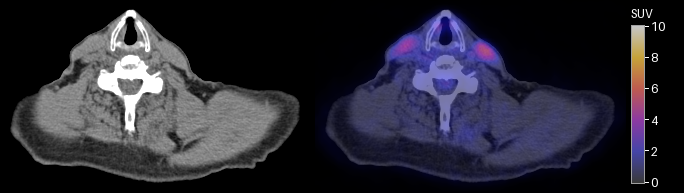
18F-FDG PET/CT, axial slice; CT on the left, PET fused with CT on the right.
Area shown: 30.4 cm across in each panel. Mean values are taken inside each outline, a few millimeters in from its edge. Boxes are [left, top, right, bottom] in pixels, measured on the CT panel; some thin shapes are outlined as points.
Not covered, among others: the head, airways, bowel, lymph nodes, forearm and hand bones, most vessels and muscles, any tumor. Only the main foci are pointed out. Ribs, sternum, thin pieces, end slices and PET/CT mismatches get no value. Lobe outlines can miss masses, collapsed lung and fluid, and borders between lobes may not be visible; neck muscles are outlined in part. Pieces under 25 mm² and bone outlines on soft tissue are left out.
Level of the middle cervical spine.
Structures:
- Left deep back muscles (part): [137, 109, 168, 144]; SUVmean about 1.1
- Right deep back muscles (part): [88, 105, 118, 137]; SUVmean about 0.8
- Cervical vertebrae (parts of three levels): [120, 56, 139, 64] and [99, 61, 161, 100] and [125, 96, 136, 131]; SUVmean about 1.4
There is a focus of increased uptake in the middle of the neck, left of the midline, in front of the spine (peak SUV 5.0 in this picture), at [160, 43, 179, 59]. Focal uptake in the middle of the neck, right of the midline, in front of the spine, at [81, 38, 99, 53]: peak SUV 4.3 in this picture.